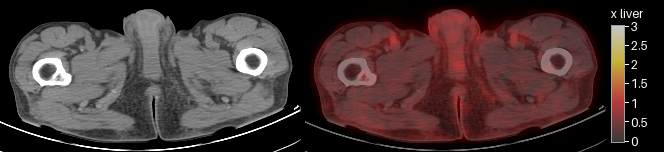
PET/CT with FDG, axial view; left: CT; right: fused PET/CT.
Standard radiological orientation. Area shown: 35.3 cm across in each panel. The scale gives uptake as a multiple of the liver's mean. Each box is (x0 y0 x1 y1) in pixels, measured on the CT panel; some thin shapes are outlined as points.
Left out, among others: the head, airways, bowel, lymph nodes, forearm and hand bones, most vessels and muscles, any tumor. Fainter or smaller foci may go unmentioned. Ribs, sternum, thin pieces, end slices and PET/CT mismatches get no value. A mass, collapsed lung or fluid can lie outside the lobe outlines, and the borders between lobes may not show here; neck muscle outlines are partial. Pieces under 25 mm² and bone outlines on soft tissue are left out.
Upper thighs.
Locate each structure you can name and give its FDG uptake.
Left gluteus maximus outline 258,86 264,87 270,95 264,106 206,125 187,127 183,124 182,118 186,112 192,109 223,108 235,103: about 0.4 x liver. Right gluteus maximus (31 99 131 129): about 0.4 x liver. Left femur (236 48 267 75): about 0.3 x liver. The right femur is at (32 57 71 85), about 0.3 x liver.